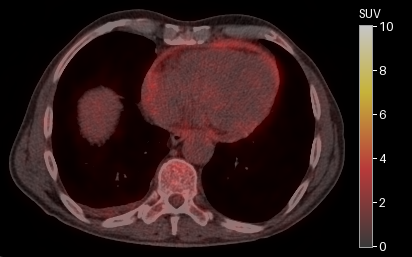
PET/CT with FDG, axial view; fused image.
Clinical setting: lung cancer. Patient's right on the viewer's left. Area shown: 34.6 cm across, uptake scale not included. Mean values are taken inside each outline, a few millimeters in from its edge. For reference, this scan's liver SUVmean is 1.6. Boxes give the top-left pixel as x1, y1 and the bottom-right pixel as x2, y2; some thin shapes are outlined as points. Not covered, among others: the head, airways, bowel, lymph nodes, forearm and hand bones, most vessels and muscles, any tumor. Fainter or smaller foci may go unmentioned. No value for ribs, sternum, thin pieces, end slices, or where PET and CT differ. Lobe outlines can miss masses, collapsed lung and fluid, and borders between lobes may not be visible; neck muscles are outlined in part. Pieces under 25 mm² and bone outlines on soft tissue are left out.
Level of the lung bases and upper abdomen.
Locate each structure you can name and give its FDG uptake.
Liver: x1=82 y1=93 x2=117 y2=133. Left lower lobe, x1=202 y1=99 x2=314 y2=221, SUVmean 0.4, well below the liver. Right lower lobe x1=53 y1=77 x2=167 y2=206: SUVmean 0.4, well below the liver. The right middle lobe is at x1=61 y1=33 x2=155 y2=103, SUVmean 0.4, well below the liver. Left upper lobe, x1=262 y1=40 x2=309 y2=110, SUVmean 0.4, well below the liver. Myocardium, outline 258,54 270,57 277,64 280,73 277,96 260,124 249,132 233,135 221,125 243,124 259,112 273,83 270,65 266,61 247,64 226,83 207,92 203,101 199,98 199,91 208,80 231,65, SUVmean 1.4, similar to the liver. Left atrium: x1=190 y1=104 x2=218 y2=123. Right atrium x1=142 y1=68 x2=197 y2=123: SUVmean 1.5, similar to the liver. The left ventricle is at x1=204 y1=62 x2=272 y2=124, SUVmean 1.2, below the liver. Right ventricle x1=174 y1=48 x2=250 y2=93: SUVmean 1.2, below the liver. The aorta is at x1=182 y1=133 x2=213 y2=164, SUVmean 1.3, below the liver. The inferior vena cava is at x1=154 y1=117 x2=169 y2=126. Left deep back muscles, x1=179 y1=217 x2=221 y2=238, SUVmean 0.7. Right deep back muscles x1=131 y1=217 x2=169 y2=236: SUVmean 0.8. Sternum at x1=167 y1=37 x2=196 y2=44. The vertebrae (parts of two levels) are at x1=142 y1=159 x2=207 y2=224 and x1=171 y1=216 x2=178 y2=230, SUVmean 1.9. The right ribs are at outline 84,37 90,37 89,41 70,57 60,76 53,81 54,74 62,59 and x1=44 y1=108 x2=52 y2=138 and x1=45 y1=151 x2=56 y2=180 and outline 154,192 156,198 148,203 140,217 136,217 130,223 105,226 104,222 107,219 137,209 147,202 and x1=62 y1=194 x2=89 y2=223. Left ribs at x1=267 y1=31 x2=294 y2=53 and x1=310 y1=87 x2=320 y2=119 and x1=310 y1=139 x2=320 y2=167 and x1=285 y1=182 x2=306 y2=213 and x1=207 y1=211 x2=212 y2=218 and x1=221 y1=219 x2=260 y2=232.